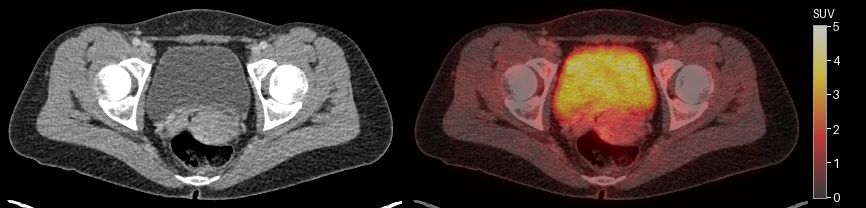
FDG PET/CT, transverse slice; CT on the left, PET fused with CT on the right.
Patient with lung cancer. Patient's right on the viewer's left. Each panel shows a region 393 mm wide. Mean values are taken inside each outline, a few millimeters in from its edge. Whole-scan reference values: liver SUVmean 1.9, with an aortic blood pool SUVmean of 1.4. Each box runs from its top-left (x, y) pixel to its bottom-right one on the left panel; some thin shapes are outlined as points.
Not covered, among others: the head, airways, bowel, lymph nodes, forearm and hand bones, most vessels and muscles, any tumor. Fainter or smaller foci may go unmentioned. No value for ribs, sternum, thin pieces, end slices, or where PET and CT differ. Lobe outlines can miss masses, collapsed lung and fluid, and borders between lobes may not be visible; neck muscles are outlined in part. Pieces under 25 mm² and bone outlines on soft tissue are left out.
The slice passes through the pelvis.
| Structure | Location | Uptake |
|---|---|---|
| urinary bladder | (154, 46) to (248, 108) | peak SUV 4.3 in this picture |
| left external iliac or femoral artery | (259, 40) to (267, 48) | - |
| right external iliac or femoral artery | (131, 37) to (140, 45) | - |
| left external iliac or femoral vein | (251, 45) to (260, 58) | - |
| right external iliac or femoral vein | (139, 42) to (150, 53) | - |
| left gluteus maximus | outline (347, 109) (357, 120) (357, 128) (349, 138) (307, 148) (252, 178) (227, 181) (233, 166) (248, 154) (279, 137) (335, 119) | SUVmean 0.5 |
| right gluteus maximus | outline (51, 106) (65, 119) (104, 129) (140, 145) (172, 174) (172, 184) (162, 184) (137, 172) (99, 148) (45, 135) (42, 119) | SUVmean 0.5 |
| left gluteus medius | (316, 71) to (347, 121) | SUVmean 0.6 |
| right gluteus medius | (48, 63) to (78, 116) | SUVmean 0.6 |
| left gluteus minimus | (305, 65) to (327, 113) | SUVmean 0.7 |
| right gluteus minimus | (73, 80) to (99, 113) | SUVmean 0.8 |
| left iliopsoas | (265, 34) to (303, 59) | SUVmean 0.7 |
| right iliopsoas | (94, 31) to (133, 56) | SUVmean 0.6 |
| left hip bone around the acetabulum | outline (264, 59) (275, 63) (266, 74) (266, 90) (270, 90) (270, 85) (273, 95) (279, 99) (297, 99) (301, 103) (295, 115) (266, 130) (264, 106) (247, 68) (248, 63) | SUVmean 1.0 |
| right hip bone around the acetabulum | (100, 59) to (150, 130) | SUVmean 0.8 |
| coccyx or lowest sacrum | (182, 176) to (216, 184) | - |
| left femur | (269, 64) to (307, 103) | SUVmean 0.4 |
| right femur | (95, 64) to (130, 100) | SUVmean 0.4 |
Increased uptake in or close to the urinary bladder lies at (162, 59) to (175, 69), (211, 65) to (217, 71) and (224, 65) to (230, 69); brightest of these: peak SUV 4.3 in this picture.